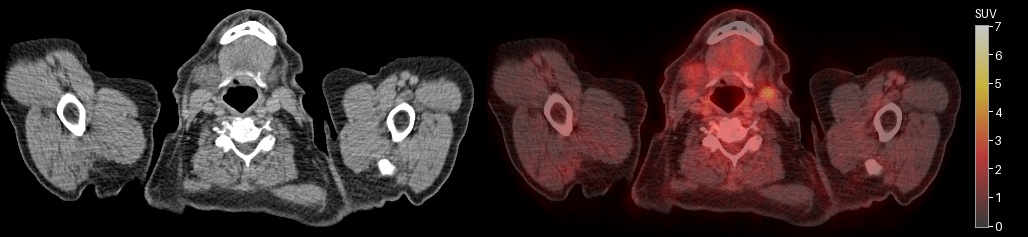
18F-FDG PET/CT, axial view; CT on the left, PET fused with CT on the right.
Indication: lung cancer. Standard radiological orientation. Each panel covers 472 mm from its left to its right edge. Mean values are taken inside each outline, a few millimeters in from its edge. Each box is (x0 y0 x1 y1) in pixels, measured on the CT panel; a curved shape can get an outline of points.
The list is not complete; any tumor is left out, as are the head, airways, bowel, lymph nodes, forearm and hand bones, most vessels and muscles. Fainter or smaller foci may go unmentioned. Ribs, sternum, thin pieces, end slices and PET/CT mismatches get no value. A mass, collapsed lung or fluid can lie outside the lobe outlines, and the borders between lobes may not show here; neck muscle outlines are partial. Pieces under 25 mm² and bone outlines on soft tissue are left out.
Level of the middle cervical spine.
[{"structure": "left deep back muscles (part)", "location": "(255 159 274 181)", "uptake": "SUVmean about 1.4"}, {"structure": "right deep back muscles (part)", "location": "(212 161 234 180)", "uptake": "SUVmean about 1.2"}, {"structure": "left humerus", "location": "(387 103 414 142)", "uptake": "SUVmean about 0.8"}, {"structure": "right humerus", "location": "(57 94 85 136)", "uptake": "SUVmean about 1.1"}, {"structure": "left scapula", "location": "(378 160 394 174)"}, {"structure": "cervical vertebrae (parts of two levels)", "location": "(214 119 271 141) and outline 269,135 274,138 270,149 267,151 260,149 248,164 231,147 224,151 226,147 218,141 220,136 227,136 241,155 250,155", "uptake": "SUVmean about 2.1"}]